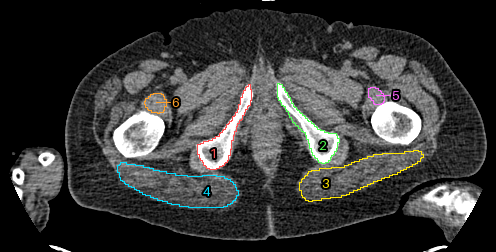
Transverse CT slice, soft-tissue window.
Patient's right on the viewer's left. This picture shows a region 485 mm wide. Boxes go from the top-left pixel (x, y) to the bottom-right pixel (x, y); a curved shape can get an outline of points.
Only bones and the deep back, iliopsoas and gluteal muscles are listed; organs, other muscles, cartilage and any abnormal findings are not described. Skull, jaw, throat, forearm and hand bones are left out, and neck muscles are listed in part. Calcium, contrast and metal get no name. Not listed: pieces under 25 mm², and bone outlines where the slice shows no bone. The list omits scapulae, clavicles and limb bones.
Pelvis.
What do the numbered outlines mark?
1: right pelvic bone
2: left pelvic bone
3: left gluteus maximus
4: right gluteus maximus
5: left iliopsoas muscle
6: right iliopsoas muscle